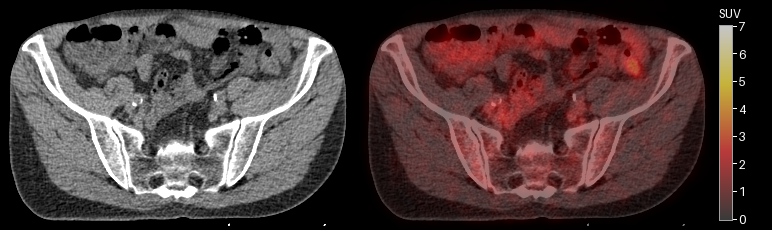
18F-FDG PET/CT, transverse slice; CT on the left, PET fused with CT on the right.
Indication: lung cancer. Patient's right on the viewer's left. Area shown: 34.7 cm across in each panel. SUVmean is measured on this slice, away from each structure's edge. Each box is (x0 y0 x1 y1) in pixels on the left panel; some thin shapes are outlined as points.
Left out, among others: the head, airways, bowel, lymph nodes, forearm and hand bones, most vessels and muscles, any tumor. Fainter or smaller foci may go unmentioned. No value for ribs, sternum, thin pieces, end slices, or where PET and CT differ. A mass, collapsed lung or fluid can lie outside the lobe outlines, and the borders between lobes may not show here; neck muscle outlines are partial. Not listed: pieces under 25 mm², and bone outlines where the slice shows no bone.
Pelvis.
Outlined structures:
Left iliac artery: (215 91 224 99)
Right iliac artery: (132 93 143 106)
Left iliac vein: (213 100 228 115)
Right iliac vein: (125 102 134 112)
Left paraspinal muscles: (195 194 211 204)
Right paraspinal muscles: (141 193 164 203)
Left gluteus maximus: outline 312,144 317,147 314,156 305,172 291,186 241,203 230,203 225,198 262,174 285,164 302,148; mean SUV 0.6
Right gluteus maximus: outline 35,137 44,140 76,170 123,188 134,203 122,206 65,189 42,163 33,141; mean SUV 0.6
Left gluteus medius: outline 330,70 337,74 340,84 331,112 323,124 308,138 282,150 274,163 265,169 253,169 256,154 267,134 279,120 309,103 318,92 322,76; mean SUV 0.6
Right gluteus medius: outline 18,76 23,76 45,104 89,140 98,159 97,166 79,166 32,126 16,87; mean SUV 0.6
Left gluteus minimus: (290 76 321 112)
Right gluteus minimus: outline 27,60 34,64 47,89 77,114 80,124 48,103 36,90 28,73; mean SUV 0.6
Left iliopsoas muscle: (227 54 305 115); mean SUV 0.8
Right iliopsoas muscle: (53 60 132 113); mean SUV 0.7
Left iliac bone: outline 310,36 325,40 331,52 321,57 306,92 288,109 266,120 249,166 229,186 227,165 238,133 236,122 277,107 295,92 306,66; mean SUV 1.2
Right iliac bone: outline 36,34 43,36 44,49 64,93 87,110 114,120 112,130 120,144 126,183 118,183 105,169 87,119 48,89 35,57 22,49 25,42; mean SUV 1.2
Sacrum: (115 122 237 198); mean SUV 1.1